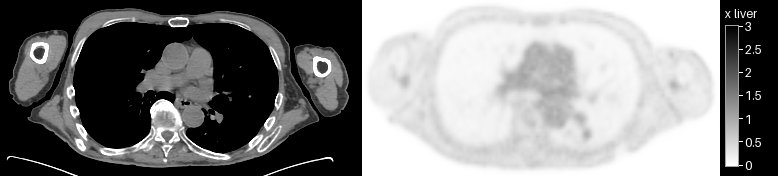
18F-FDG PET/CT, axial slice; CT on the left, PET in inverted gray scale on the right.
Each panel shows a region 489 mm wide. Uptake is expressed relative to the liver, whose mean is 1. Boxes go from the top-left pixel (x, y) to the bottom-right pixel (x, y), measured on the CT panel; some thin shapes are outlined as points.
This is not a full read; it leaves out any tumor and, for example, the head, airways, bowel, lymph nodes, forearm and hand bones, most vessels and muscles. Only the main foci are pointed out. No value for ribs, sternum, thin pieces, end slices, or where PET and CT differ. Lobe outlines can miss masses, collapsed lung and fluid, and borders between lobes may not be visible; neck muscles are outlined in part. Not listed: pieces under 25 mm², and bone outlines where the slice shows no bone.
Thoracic level.
Left lower lobe (186, 112) to (262, 152): mean uptake 0.3 times the liver's. Right lower lobe, (75, 86) to (156, 148) and (159, 93) to (174, 101), mean uptake 0.2 times the liver's. The right middle lobe is at (89, 72) to (141, 87). Left upper lobe (188, 25) to (277, 122): mean uptake 0.1 times the liver's. Right upper lobe, (74, 24) to (189, 88), mean uptake 0.1 times the liver's. Left atrium at (186, 87) to (190, 91). The aorta is at (162, 43) to (187, 69) and (182, 106) to (202, 128), mean uptake 0.9 times the liver's. Pulmonary artery outline (195, 46) (207, 49) (212, 55) (212, 62) (205, 72) (187, 76) (182, 81) (166, 88) (144, 87) (144, 82) (149, 78) (183, 73) (187, 68) (191, 49): mean uptake 0.9 times the liver's. The left deep back muscles are at (169, 148) to (197, 160), mean uptake 0.4 times the liver's. The right deep back muscles are at (143, 146) to (162, 160), mean uptake 0.4 times the liver's. The left humerus is at (313, 56) to (330, 77), mean uptake 0.2 times the liver's. Right humerus (30, 42) to (48, 63): mean uptake 0.2 times the liver's. Left scapula outline (278, 127) (280, 127) (279, 131) (273, 140) (264, 150) (259, 151) (258, 146) (261, 141): mean uptake 0.3 times the liver's. Right scapula: (76, 138) to (85, 150). The sternum is at (169, 17) to (188, 26). Vertebrae (parts of two levels) at (159, 104) to (179, 124) and outline (158, 128) (163, 129) (160, 133) (163, 141) (155, 140) (151, 148) (144, 151) (144, 146) (155, 138) (156, 129) and (169, 130) to (179, 142) and (163, 145) to (171, 155). Right ribs: (104, 18) to (127, 26) and (72, 38) to (85, 64) and (67, 85) to (74, 97) and (70, 106) to (78, 117) and (76, 123) to (85, 139) and (134, 128) to (154, 150) and (99, 148) to (122, 154). Left ribs at (230, 20) to (248, 29) and (269, 47) to (280, 68) and (275, 93) to (281, 108) and (265, 117) to (275, 129) and outline (182, 130) (184, 135) (200, 148) (213, 153) (229, 155) (230, 158) (211, 158) (196, 152) (182, 139) (180, 135) and (247, 134) to (262, 150).